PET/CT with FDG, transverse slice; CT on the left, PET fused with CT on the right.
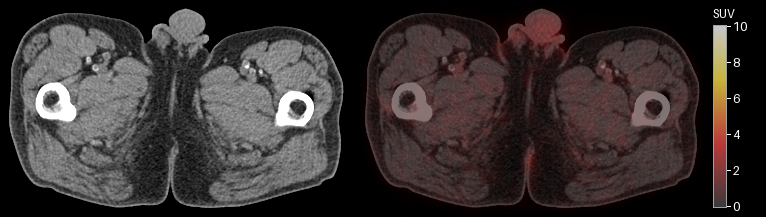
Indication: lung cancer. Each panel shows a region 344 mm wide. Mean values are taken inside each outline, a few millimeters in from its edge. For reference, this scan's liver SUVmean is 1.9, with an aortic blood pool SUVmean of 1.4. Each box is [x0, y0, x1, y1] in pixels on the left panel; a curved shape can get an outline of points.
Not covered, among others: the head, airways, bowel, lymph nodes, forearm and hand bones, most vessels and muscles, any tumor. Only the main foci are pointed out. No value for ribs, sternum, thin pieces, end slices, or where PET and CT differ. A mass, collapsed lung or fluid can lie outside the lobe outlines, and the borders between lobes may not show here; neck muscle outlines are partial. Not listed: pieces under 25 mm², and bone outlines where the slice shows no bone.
Upper thighs.
Anatomy and uptake:
Left gluteus maximus: [216, 135, 320, 194]; SUVmean 0.4
Right gluteus maximus: [29, 130, 125, 194]; SUVmean 0.4
Left femur: [275, 91, 313, 126]; SUVmean 0.5
Right femur: [35, 82, 75, 121]; SUVmean 0.6